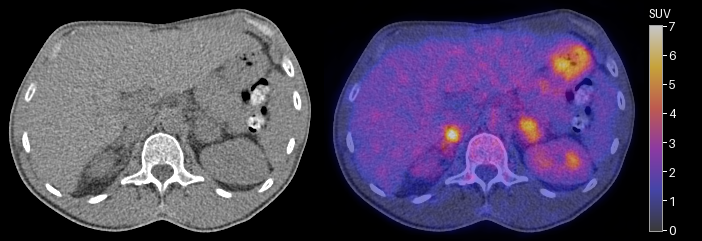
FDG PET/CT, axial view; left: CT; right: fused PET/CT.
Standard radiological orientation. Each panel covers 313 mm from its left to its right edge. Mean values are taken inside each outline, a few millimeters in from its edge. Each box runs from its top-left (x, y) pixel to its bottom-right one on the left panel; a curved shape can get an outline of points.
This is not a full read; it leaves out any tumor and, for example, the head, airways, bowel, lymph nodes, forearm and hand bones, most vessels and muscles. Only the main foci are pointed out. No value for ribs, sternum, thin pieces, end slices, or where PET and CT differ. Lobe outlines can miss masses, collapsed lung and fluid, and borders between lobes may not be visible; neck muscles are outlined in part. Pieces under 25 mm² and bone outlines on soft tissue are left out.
Abdominal level.
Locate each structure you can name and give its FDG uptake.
Outlined structures:
Left adrenal: (194, 118) to (208, 139); overlapped by the focus
Right adrenal: (114, 129) to (138, 148); overlapped by the focus
Left kidney: (200, 138) to (267, 183); mean SUV 2.9, above the liver
Right kidney: (86, 152) to (115, 176)
Liver: (29, 29) to (258, 191); mean SUV 2.1
Pancreas: (194, 84) to (242, 130); mean SUV 2.1, similar to the liver
Spleen: (260, 98) to (289, 163); mean SUV 1.7, below the liver
Stomach with its contents: (222, 54) to (265, 102); mean SUV 4.6, well above the liver
Aorta: (162, 111) to (182, 130); mean SUV 2.5, above the liver
IVC: (125, 108) to (152, 130); mean SUV 1.9, similar to the liver
Left paraspinal muscles: (168, 184) to (245, 222); mean SUV 0.8
Right paraspinal muscles: (83, 188) to (156, 220); mean SUV 0.7
Right psoas muscle: (131, 160) to (136, 167)
Vertebra: outline (160, 133) (176, 139) (182, 151) (183, 169) (192, 176) (202, 177) (203, 181) (186, 185) (172, 181) (160, 190) (151, 181) (140, 184) (121, 182) (140, 172) (144, 142); mean SUV 2.5
Right ribs: (26, 84) to (35, 99) and (23, 132) to (28, 150) and (46, 184) to (59, 194) and (89, 195) to (105, 202)
Left ribs: (283, 61) to (293, 74) and (294, 92) to (299, 108) and (288, 138) to (293, 153) and (260, 178) to (272, 191) and (217, 189) to (230, 196)
On PET there is increased uptake at (243, 154) to (254, 166), in or next to the left kidney (SUV up to 4.9 here).
Focal uptake over the right adrenal, at (121, 126) to (135, 141): peak above the display maximum of SUV 7. A focus of increased uptake lies over the left adrenal, at (196, 118) to (214, 140); SUV up to 5.9 here.